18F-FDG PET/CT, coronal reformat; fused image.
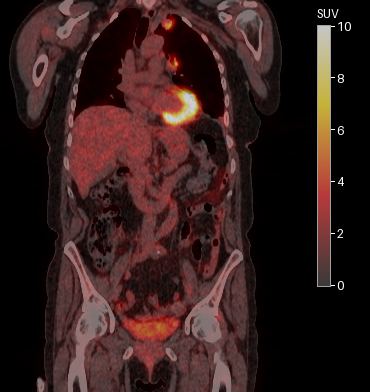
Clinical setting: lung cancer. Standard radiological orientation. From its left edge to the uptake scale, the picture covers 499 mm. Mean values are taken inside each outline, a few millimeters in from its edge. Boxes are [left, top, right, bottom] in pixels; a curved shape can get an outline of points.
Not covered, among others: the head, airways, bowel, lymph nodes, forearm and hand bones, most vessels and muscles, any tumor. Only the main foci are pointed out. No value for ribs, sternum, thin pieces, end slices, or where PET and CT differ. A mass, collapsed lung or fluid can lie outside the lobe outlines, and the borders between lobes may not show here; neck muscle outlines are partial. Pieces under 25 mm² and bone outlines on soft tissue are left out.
The plane lies in the middle of the trunk.
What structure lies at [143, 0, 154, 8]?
Vertebra.
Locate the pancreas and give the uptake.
At [133, 167, 151, 192] and [162, 159, 176, 173]; SUVmean 1.8, below the liver.
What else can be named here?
Left clavicle: [218, 0, 239, 10]
Right ilium and acetabulum: outline 69,240 73,242 81,265 93,288 106,300 111,309 111,314 114,317 114,329 112,331 110,331 110,323 107,318 103,318 97,312 84,312 82,310 83,294 80,276 77,273 75,264 63,250; SUVmean 1.0
Pulmonary artery: [132, 58, 161, 82]; SUVmean 1.5, below the liver
Aorta: [141, 36, 163, 55] and [147, 186, 156, 196]; SUVmean 1.7, below the liver
Left humerus: [235, 9, 261, 59]; SUVmean 0.6
Right external iliac vein: [112, 287, 119, 299]
Left ventricle: [159, 96, 189, 119]; SUVmean 5.2, well above the liver
Right inferior pubic (ischiopubic) ramus: [122, 347, 131, 359]
Myocardium: outline 172,92 185,92 196,103 195,117 185,125 168,125 163,123 159,117 160,114 168,120 182,120 190,113 190,103 185,98 173,97 171,95; SUVmean 7.7, well above the liver
Left gluteus medius: [232, 263, 245, 323]; SUVmean 0.9
Left inferior pubic (ischiopubic) ramus: [165, 347, 175, 361]
Urinary bladder: [124, 319, 178, 338]; peak SUV 5.6 in this picture
Right femur: [68, 311, 106, 391]; SUVmean 0.6
Right ribs: [136, 0, 139, 3] and [110, 13, 117, 22] and [92, 34, 98, 40] and [82, 53, 85, 59] and [76, 69, 79, 76] and [73, 84, 76, 93] and [71, 99, 75, 110] and [68, 114, 72, 127] and [68, 133, 70, 145] and [63, 156, 67, 168] and [68, 188, 72, 196]
Right middle lobe: [75, 86, 123, 113]; SUVmean 0.6, well below the liver
Left ilium and acetabulum: outline 233,249 238,249 242,258 232,266 224,279 217,302 217,314 200,314 198,318 190,321 189,333 185,333 185,319 188,313 197,302 212,290; SUVmean 1.1
Right atrium: [127, 99, 146, 115]; SUVmean 1.7, below the liver
Left atrium: [135, 86, 168, 112]; SUVmean 2.2, similar to the liver
Right upper lobe: [77, 9, 140, 91]; SUVmean 0.5, well below the liver
Left external iliac vein: [185, 293, 190, 303]
Right iliac artery: [131, 251, 146, 265] and [117, 285, 121, 290]
Left iliac vein: [147, 244, 160, 258]
Right lower lobe: [119, 105, 123, 106]
Left scapula: [219, 11, 231, 23] and [243, 0, 256, 10]; SUVmean 0.9
Left iliopsoas: outline 183,261 189,263 199,283 213,278 225,263 215,284 195,303 191,301 190,294 186,288; SUVmean 1.0
Left gluteus minimus: [221, 276, 231, 323]; SUVmean 0.8
Right iliac vein: [141, 240, 148, 250]
Left upper lobe: [155, 15, 223, 117]; SUVmean 0.5, well below the liver
Inferior vena cava: [141, 212, 154, 233] and [131, 111, 146, 125]; SUVmean 1.5, below the liver
Right gluteus medius: [55, 257, 70, 329]; SUVmean 0.9
Right iliopsoas: outline 124,253 128,253 128,263 125,271 118,279 111,297 105,299 94,288 84,269 84,264 96,276 107,278 115,261; SUVmean 0.9
Right humerus: [32, 54, 47, 85]; SUVmean 0.9
Liver: [69, 107, 154, 198] and [160, 128, 176, 132]; SUVmean 2.2
Left femur: [192, 313, 220, 344] and [212, 349, 230, 391]; SUVmean 0.6
Left iliac artery: [157, 246, 166, 254] and [183, 283, 187, 292]
Portal and splenic vein: [118, 154, 143, 170]; SUVmean 1.7, below the liver
Left ribs: [182, 17, 190, 25] and [202, 34, 207, 42] and [213, 51, 218, 57] and [218, 64, 222, 72] and [221, 77, 225, 89] and [225, 96, 228, 106] and [224, 113, 228, 125] and [226, 135, 231, 147] and [232, 158, 234, 170] and [228, 189, 231, 194]
Stomach: [159, 129, 189, 162]; SUVmean 2.0, similar to the liver
Right gluteus minimus: outline 72,264 78,274 81,297 79,298 79,307 66,325 74,295; SUVmean 0.9
Right scapula: outline 64,0 71,0 68,8 71,17 78,17 89,9 89,12 81,20 73,24 68,37 60,38 57,35 57,28 67,20 66,15 59,8; SUVmean 0.8
On PET there is increased uptake at [130, 321, 168, 337] and [172, 321, 176, 325], in or next to the urinary bladder (highest among them: peak SUV 5.6 in this picture).
A focus of increased uptake lies in the left lung field, in or next to the left upper lobe, at [163, 19, 174, 29]; peak SUV 6.1 in this picture. Focal uptake in the chest, left of the midline, next to the left upper lobe, at [169, 56, 179, 68]: peak SUV 5.7 in this picture.